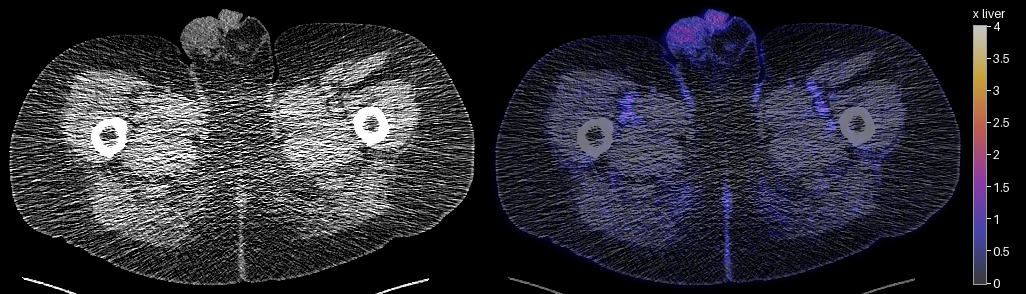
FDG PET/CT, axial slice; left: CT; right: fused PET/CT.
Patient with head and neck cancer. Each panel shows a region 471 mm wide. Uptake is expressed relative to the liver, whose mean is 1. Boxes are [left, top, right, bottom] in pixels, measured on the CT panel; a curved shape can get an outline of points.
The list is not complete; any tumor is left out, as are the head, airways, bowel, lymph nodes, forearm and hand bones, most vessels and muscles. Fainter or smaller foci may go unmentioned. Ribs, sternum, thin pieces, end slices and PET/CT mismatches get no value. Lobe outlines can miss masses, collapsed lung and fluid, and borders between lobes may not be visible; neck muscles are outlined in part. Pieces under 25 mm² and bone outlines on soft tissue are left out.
Level of the upper thighs, below the pelvic bones.
| Structure | Location | Uptake |
|---|---|---|
| left gluteus maximus | [306, 162, 389, 233] | mean uptake 0.2 times the liver's |
| right gluteus maximus | [90, 176, 184, 244] | mean uptake 0.2 times the liver's |
| left femur | [353, 105, 389, 145] | mean uptake 0.1 times the liver's |
| right femur | [90, 117, 126, 157] | mean uptake 0.1 times the liver's |